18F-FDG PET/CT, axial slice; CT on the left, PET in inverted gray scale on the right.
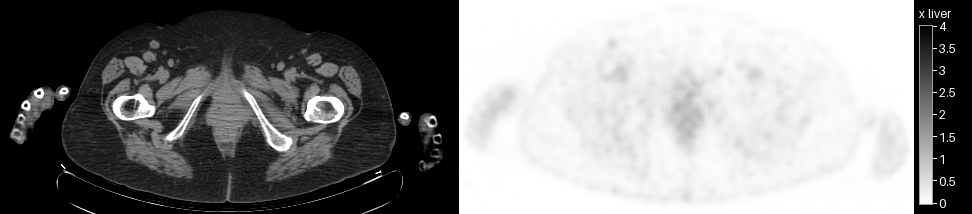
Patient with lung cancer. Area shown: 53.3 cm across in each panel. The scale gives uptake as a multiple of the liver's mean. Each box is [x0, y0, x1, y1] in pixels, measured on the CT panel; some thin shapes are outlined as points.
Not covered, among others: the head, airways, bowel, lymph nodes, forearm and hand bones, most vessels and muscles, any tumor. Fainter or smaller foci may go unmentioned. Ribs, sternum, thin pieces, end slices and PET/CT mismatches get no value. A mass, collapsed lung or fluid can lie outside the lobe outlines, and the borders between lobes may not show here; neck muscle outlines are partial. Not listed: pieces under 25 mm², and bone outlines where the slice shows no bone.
Pelvic level.
[{"structure": "left gluteus maximus", "location": "[269, 133, 335, 180]", "uptake": "about 0.3 x liver"}, {"structure": "right gluteus maximus", "location": "[123, 134, 189, 175]", "uptake": "about 0.3 x liver"}, {"structure": "left iliopsoas muscle", "location": "[307, 85, 319, 97]"}, {"structure": "right iliopsoas muscle", "location": "[140, 85, 150, 97]"}, {"structure": "left ischiopubic ramus and ischium", "location": "outline 240,89 252,96 266,120 278,132 290,138 291,142 286,150 277,150 268,142 257,116", "uptake": "about 0.4 x liver"}, {"structure": "right ischiopubic ramus and ischium", "location": "outline 199,96 201,98 181,135 173,140 167,140 166,137 179,125 194,100"}, {"structure": "left femur", "location": "[305, 96, 344, 123]", "uptake": "about 0.3 x liver"}, {"structure": "right femur", "location": "[113, 94, 153, 120]", "uptake": "about 0.3 x liver"}]